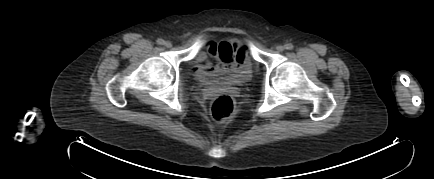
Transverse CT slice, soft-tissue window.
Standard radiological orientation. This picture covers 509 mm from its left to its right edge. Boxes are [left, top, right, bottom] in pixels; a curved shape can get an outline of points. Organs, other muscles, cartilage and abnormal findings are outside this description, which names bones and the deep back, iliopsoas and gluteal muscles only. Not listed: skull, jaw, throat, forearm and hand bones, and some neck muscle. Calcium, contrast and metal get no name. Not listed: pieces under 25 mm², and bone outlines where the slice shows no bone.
The slice passes through the pelvis.
Labeled structures:
Left hip bone around the acetabulum: outline 250,44 285,59 272,69 269,80 289,99 263,112 259,108 266,95 266,67 254,58
Right hip bone around the acetabulum: outline 198,40 200,46 197,52 178,66 176,96 180,108 176,110 151,95 154,90 164,87 170,79 169,63 161,53 185,50
Coccyx or lowest sacrum: [209, 147, 224, 156]
Left femur: [272, 61, 335, 120]
Right femur: [106, 56, 172, 106]
Left gluteus maximus: [232, 121, 327, 149]
Right gluteus maximus: outline 98,97 118,110 175,121 196,135 202,145 195,147 152,127 108,115 95,107 94,101
Right gluteus medius: [98, 72, 105, 83]
Left iliopsoas: [293, 48, 317, 76]
Right iliopsoas: [130, 39, 155, 53]